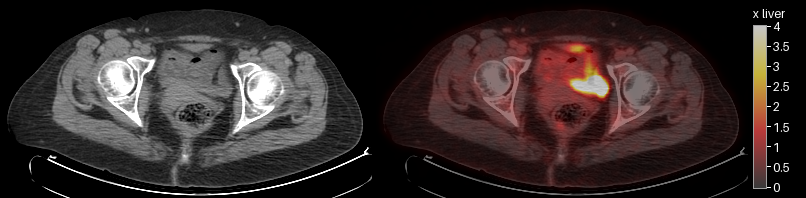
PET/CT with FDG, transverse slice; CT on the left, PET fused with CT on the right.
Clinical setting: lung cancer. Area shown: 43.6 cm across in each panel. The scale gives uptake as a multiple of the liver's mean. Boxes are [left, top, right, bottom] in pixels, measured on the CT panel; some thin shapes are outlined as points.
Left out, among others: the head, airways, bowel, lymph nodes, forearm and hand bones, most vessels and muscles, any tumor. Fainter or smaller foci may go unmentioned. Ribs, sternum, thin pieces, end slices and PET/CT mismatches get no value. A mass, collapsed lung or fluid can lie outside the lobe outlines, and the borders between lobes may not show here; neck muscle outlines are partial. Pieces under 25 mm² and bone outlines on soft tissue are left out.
Pelvic level.
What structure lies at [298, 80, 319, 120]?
Left gluteus medius.
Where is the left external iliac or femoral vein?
At [239, 51, 249, 60].
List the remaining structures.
Left external iliac or femoral artery: [250, 48, 257, 54]
Left hip bone around the acetabulum: [232, 62, 273, 131]; mean uptake 0.5 times the liver's
Right gluteus minimus: [77, 75, 98, 102]
Left femur: [248, 70, 283, 105]; mean uptake 0.1 times the liver's
Left iliopsoas: [255, 47, 285, 65]; mean uptake 0.3 times the liver's
Right external iliac or femoral vein: [140, 45, 149, 54]
Right hip bone around the acetabulum: outline 131,57 152,61 150,69 142,77 136,100 140,125 108,99 110,95 121,94 128,88 131,71 126,62; mean uptake 0.6 times the liver's
Right gluteus maximus: outline 61,99 84,116 115,125 155,144 161,151 160,158 147,160 65,127 54,115 56,104; mean uptake 0.3 times the liver's
Right iliopsoas: [106, 35, 131, 55]; mean uptake 0.3 times the liver's
Right gluteus medius: [60, 58, 80, 103]; mean uptake 0.4 times the liver's
Left gluteus maximus: outline 317,117 322,119 322,129 305,141 227,162 206,165 203,161 203,153 208,148 243,137 288,128; mean uptake 0.3 times the liver's
Left gluteus minimus: [288, 73, 303, 107]
Right femur: [98, 60, 134, 96]; mean uptake 0.2 times the liver's
Right external iliac or femoral artery: [133, 41, 140, 47]
There is increased uptake at [193, 62, 232, 97] and [195, 46, 207, 52] (highest among them: peak over 4 x liver, where the scale ends).